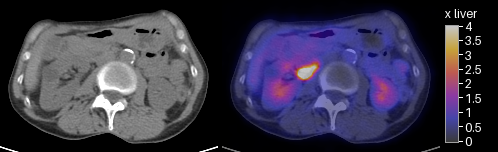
PET/CT with FDG, axial view; CT on the left, PET fused with CT on the right.
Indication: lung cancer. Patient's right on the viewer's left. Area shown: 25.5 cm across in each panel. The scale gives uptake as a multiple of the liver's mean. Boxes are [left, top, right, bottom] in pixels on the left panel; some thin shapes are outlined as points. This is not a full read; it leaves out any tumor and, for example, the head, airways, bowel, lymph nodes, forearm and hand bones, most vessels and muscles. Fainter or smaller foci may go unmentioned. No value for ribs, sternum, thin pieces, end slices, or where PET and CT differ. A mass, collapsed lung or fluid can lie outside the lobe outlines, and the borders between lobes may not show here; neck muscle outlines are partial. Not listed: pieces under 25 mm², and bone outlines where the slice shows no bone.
The slice passes through the abdomen.
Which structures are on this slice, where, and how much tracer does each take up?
[{"structure": "gallbladder", "location": "[46, 35, 66, 50]"}, {"structure": "left kidney", "location": "[147, 72, 175, 107]", "uptake": "about 1.6 x liver"}, {"structure": "right kidney", "location": "[40, 57, 75, 109]", "uptake": "about 1.4 x liver"}, {"structure": "liver", "location": "[24, 37, 46, 89]", "uptake": "here 1.0 times the whole liver's mean"}, {"structure": "pancreas", "location": "[86, 43, 107, 51]"}, {"structure": "stomach with its contents", "location": "[117, 26, 166, 48]", "uptake": "about 0.4 x liver"}, {"structure": "aorta", "location": "[119, 49, 133, 61]"}, {"structure": "IVC", "location": "[95, 53, 112, 63]"}, {"structure": "left paraspinal muscles", "location": "[115, 110, 161, 137]", "uptake": "about 0.4 x liver"}, {"structure": "right paraspinal muscles", "location": "[59, 105, 105, 132]", "uptake": "about 0.4 x liver"}, {"structure": "left psoas muscle", "location": "[134, 78, 144, 102]"}, {"structure": "right psoas muscle", "location": "[76, 72, 94, 94]"}, {"structure": "vertebrae (parts of two levels)", "location": "[99, 69, 107, 89] and [92, 95, 102, 107] and outline 102,99 105,99 111,105 121,103 123,106 122,109 117,110 113,114 111,129 109,129 107,112 103,107 97,106"}, {"structure": "right rib", "location": "[18, 76, 22, 82]"}, {"structure": "left rib", "location": "[191, 66, 196, 75]"}]
Increased uptake in or close to the left kidney lies at [159, 84, 164, 90]; up to 2.2 x liver. Increased uptake in or close to the right kidney lies at [54, 86, 61, 95]; up to 2.3 x liver.
There is increased uptake at [73, 62, 96, 80] (peak above the display maximum of 4 x liver).